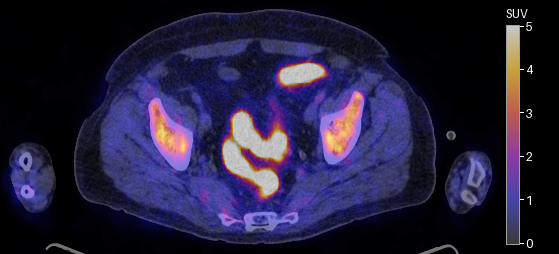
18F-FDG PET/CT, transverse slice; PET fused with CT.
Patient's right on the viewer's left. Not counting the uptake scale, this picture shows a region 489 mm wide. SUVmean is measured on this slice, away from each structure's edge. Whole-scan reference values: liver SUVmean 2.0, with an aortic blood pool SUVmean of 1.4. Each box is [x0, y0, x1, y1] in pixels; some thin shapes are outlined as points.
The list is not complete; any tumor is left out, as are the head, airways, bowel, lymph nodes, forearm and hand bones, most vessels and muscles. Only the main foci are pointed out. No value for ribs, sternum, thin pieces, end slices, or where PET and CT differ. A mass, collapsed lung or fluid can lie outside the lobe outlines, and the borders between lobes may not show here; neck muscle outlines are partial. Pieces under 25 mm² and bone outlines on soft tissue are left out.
Pelvic level.
Anatomy and uptake:
- Left external iliac artery: [315, 89, 325, 102]
- Right external iliac artery: [190, 93, 200, 104]
- Left external iliac vein: [304, 102, 317, 122]
- Right iliac vein: [199, 111, 211, 130]
- Left gluteus maximus: outline 398,159 406,160 408,173 398,189 347,205 317,221 304,218 310,206 339,183 371,173; SUVmean 0.6
- Right gluteus maximus: outline 107,168 138,174 192,197 217,219 218,224 214,229 207,229 174,210 133,198 119,189; SUVmean 0.7
- Left gluteus medius: outline 390,94 400,97 405,108 408,139 403,152 385,164 360,172 347,172 386,133 389,120 383,113 383,102; SUVmean 0.8
- Right gluteus medius: outline 116,106 123,111 126,138 172,182 152,173 116,168 105,162 102,133 105,119; SUVmean 0.8
- Left gluteus minimus: outline 376,94 383,99 380,132 365,152 350,158 366,130 370,99; SUVmean 0.8
- Right gluteus minimus: outline 129,102 140,106 146,133 163,157 164,164 153,159 130,135 127,128; SUVmean 0.8
- Left iliopsoas: outline 359,78 369,86 368,90 356,90 343,107 332,112 321,112 322,102 327,97 340,93; SUVmean 1.0
- Right iliopsoas: outline 150,86 192,108 194,124 189,128 178,124 157,98 144,98 142,94; SUVmean 0.9
- Left ilium: [319, 91, 363, 162]; SUVmean 2.9
- Right ilium: [149, 99, 192, 170]; SUVmean 2.9
- Sacrum: [244, 213, 297, 230] and [219, 214, 241, 224]; SUVmean 1.0
There is also increased uptake at [223, 111, 286, 195] and [280, 63, 323, 85] (highest among them: peak above SUV 5, the top of the scale).